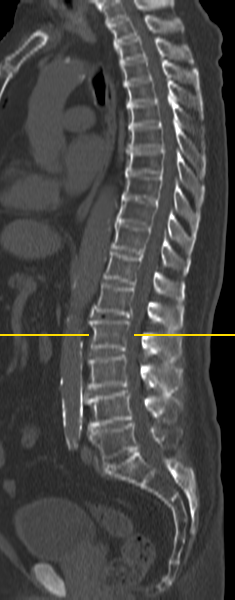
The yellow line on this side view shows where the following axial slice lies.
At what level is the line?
The line runs through the body of L2.
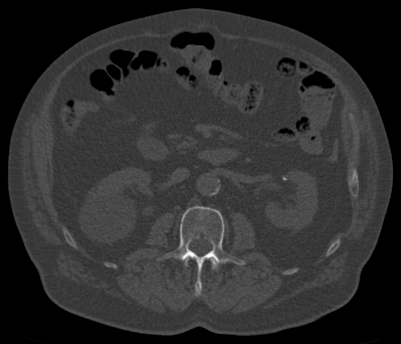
Axial CT, bone window.
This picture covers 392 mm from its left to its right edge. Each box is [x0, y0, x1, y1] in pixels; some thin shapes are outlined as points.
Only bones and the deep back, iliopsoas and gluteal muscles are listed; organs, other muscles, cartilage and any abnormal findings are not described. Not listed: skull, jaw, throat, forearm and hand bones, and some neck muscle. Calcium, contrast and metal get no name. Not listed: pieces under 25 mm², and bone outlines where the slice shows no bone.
[{"structure": "part of L1", "location": "[211, 259, 214, 267]"}, {"structure": "L2 vertebra", "location": "outline 195,205 214,208 221,213 224,224 222,251 244,262 237,264 228,260 217,263 214,258 205,258 199,275 199,295 195,295 199,271 197,261 191,257 162,258 180,246 183,213"}, {"structure": "left 10th rib", "location": "[348, 168, 358, 195]"}, {"structure": "left 11th rib", "location": "[326, 236, 339, 255]"}, {"structure": "left 12th rib", "location": "[283, 268, 298, 274]"}, {"structure": "right 11th rib", "location": "[63, 225, 76, 246]"}, {"structure": "right 12th rib", "location": "[103, 262, 116, 267]"}, {"structure": "left deep back muscles", "location": "[206, 264, 274, 311]"}, {"structure": "right deep back muscles", "location": "[123, 262, 193, 309]"}, {"structure": "left psoas", "location": "[232, 213, 253, 249]"}, {"structure": "right psoas", "location": "[149, 213, 171, 244]"}]